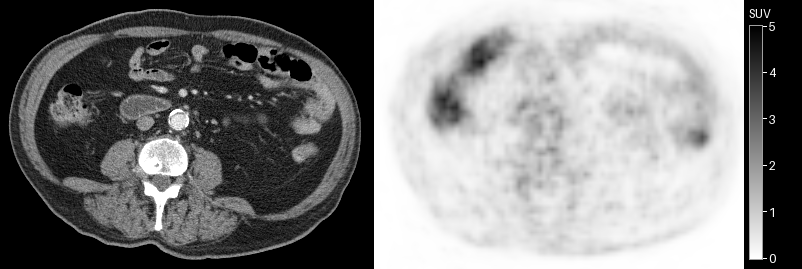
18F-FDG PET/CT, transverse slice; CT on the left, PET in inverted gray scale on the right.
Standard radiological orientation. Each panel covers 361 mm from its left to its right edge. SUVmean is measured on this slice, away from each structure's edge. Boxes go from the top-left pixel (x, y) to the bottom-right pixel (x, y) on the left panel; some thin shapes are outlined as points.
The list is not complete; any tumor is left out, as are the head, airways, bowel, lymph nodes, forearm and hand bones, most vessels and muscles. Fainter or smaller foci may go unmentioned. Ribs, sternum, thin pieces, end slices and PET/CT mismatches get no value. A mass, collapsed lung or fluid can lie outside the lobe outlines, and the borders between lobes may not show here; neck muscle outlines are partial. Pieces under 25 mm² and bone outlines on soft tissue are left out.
The slice passes through the abdomen.
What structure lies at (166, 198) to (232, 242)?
Left deep back muscles, SUVmean 0.6.
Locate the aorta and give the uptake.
At (169, 110) to (188, 129); SUVmean 1.3.
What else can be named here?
Right deep back muscles: (87, 193) to (152, 234); SUVmean 0.6
Vertebra: (138, 138) to (188, 176) and outline (146, 184) (161, 193) (177, 187) (177, 196) (167, 197) (163, 204) (160, 215) (162, 228) (155, 228) (156, 201) (154, 197) (144, 192); SUVmean 1.2
Right psoas: (102, 141) to (135, 179); SUVmean 0.6
Inferior vena cava: (136, 116) to (154, 129)
Left psoas: (193, 149) to (220, 189); SUVmean 0.9
Further areas of uptake in the abdomen or pelvis: (100, 58) to (109, 65); peak SUV 4.5 in this picture.